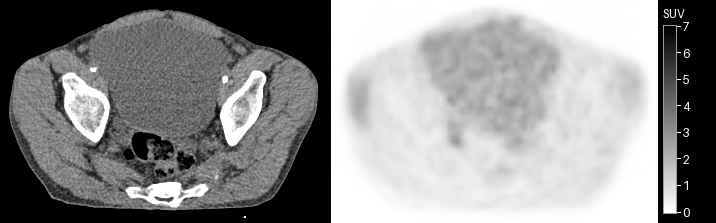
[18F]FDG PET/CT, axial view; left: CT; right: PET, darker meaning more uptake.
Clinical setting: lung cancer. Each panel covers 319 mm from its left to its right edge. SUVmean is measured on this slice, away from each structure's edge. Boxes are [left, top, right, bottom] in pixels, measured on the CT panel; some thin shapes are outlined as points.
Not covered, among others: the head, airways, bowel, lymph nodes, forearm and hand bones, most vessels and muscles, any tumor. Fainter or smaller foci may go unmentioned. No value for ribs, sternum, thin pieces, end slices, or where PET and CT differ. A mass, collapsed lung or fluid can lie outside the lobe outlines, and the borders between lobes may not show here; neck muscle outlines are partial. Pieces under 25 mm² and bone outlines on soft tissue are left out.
Pelvis.
| Structure | Location | Uptake |
|---|---|---|
| urinary bladder | [123, 90, 179, 125] and [117, 92, 121, 102] | peak SUV 3.0 in this picture |
| left external iliac artery | [221, 68, 229, 82] | - |
| right external iliac or femoral artery | [89, 62, 97, 70] | - |
| left external iliac vein | [218, 82, 223, 91] | - |
| left gluteus maximus | outline 284,137 289,139 285,158 276,175 260,192 226,201 215,202 206,198 210,189 239,176 | SUVmean about 0.8 |
| right gluteus maximus | outline 32,142 51,149 73,168 116,186 125,193 126,201 113,204 64,187 38,161 30,145 | SUVmean about 0.6 |
| left gluteus medius | outline 294,71 303,72 311,85 313,95 308,113 288,135 278,139 268,150 241,161 241,151 287,107 287,79 | SUVmean about 1.1 |
| right gluteus medius | outline 21,76 28,77 31,82 42,118 67,142 82,151 85,164 76,164 59,150 32,141 24,133 13,104 13,86 | SUVmean about 1.4 |
| left gluteus minimus | outline 278,71 286,74 282,104 273,118 254,135 249,135 250,128 269,101 270,80 | SUVmean about 0.9 |
| right gluteus minimus | outline 43,72 51,80 55,104 79,135 56,127 41,110 38,79 | SUVmean about 0.8 |
| left iliopsoas | [220, 51, 269, 96] | SUVmean about 0.8 |
| right iliopsoas | [53, 52, 103, 90] | SUVmean about 0.9 |
| left ilium | [220, 71, 265, 145] | SUVmean about 0.8 |
| right ilium | [63, 72, 109, 141] | SUVmean about 0.7 |
| sacrum | [126, 182, 208, 207] | SUVmean about 0.5 |